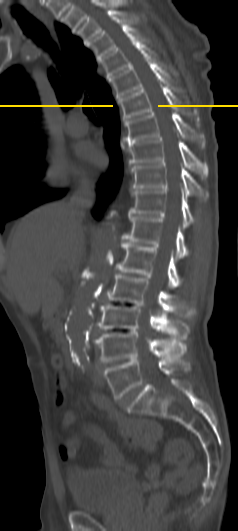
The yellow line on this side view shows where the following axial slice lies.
The slice is at T7.
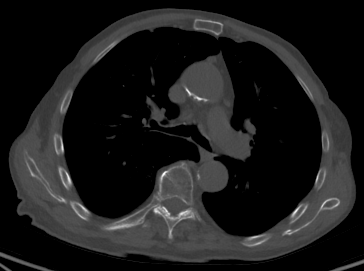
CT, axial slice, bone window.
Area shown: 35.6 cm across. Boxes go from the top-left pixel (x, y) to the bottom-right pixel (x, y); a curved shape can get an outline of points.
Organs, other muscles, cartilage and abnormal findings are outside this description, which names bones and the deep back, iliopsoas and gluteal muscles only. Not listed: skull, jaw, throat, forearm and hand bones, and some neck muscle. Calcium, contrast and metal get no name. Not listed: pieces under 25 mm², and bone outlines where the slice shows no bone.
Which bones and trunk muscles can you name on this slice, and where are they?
[{"structure": "T7 vertebra", "location": "(158, 164) to (192, 204) and outline (156, 209) (174, 217) (182, 212) (190, 211) (192, 217) (177, 222) (169, 236) (167, 223) (162, 216) (154, 211)"}, {"structure": "part of T8", "location": "(158, 205) to (169, 214)"}, {"structure": "sternum", "location": "(193, 18) to (223, 34)"}, {"structure": "left scapula", "location": "outline (331, 197) (339, 200) (338, 205) (331, 209) (321, 210) (304, 227) (289, 234) (283, 234) (286, 229) (297, 228) (310, 220) (324, 200)"}, {"structure": "right scapula", "location": "outline (25, 152) (34, 161) (51, 190) (64, 198) (66, 202) (52, 196) (45, 186) (30, 173) (24, 159)"}, {"structure": "left deep back muscles", "location": "(176, 222) to (209, 244)"}, {"structure": "right deep back muscles", "location": "(132, 220) to (165, 240)"}, {"structure": "right ribs", "location": "(91, 42) to (115, 65) and (60, 91) to (71, 114) and (54, 134) to (63, 155) and (59, 168) to (71, 190) and outline (156, 195) (157, 204) (140, 223) (121, 228) (106, 228) (141, 210) and (72, 202) to (90, 220)"}, {"structure": "left ribs", "location": "(298, 78) to (313, 101) and (322, 133) to (328, 152) and (315, 169) to (325, 190) and (289, 205) to (306, 224) and (240, 235) to (268, 246)"}]